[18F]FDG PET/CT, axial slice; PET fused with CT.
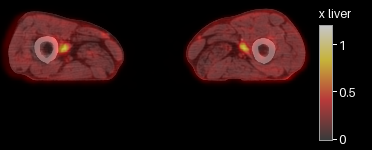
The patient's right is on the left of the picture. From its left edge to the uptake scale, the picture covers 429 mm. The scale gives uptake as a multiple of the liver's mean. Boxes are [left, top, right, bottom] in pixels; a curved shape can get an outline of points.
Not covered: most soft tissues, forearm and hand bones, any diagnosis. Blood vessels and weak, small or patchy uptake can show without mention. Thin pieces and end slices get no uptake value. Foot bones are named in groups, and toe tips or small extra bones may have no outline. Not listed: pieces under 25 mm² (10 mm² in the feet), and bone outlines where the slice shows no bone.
Thighs.
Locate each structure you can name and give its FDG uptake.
[{"structure": "left femur", "location": "[252, 38, 275, 63]", "uptake": "mean uptake 0.2 times the liver's"}, {"structure": "right femur", "location": "[34, 36, 57, 63]", "uptake": "mean uptake 0.2 times the liver's"}]